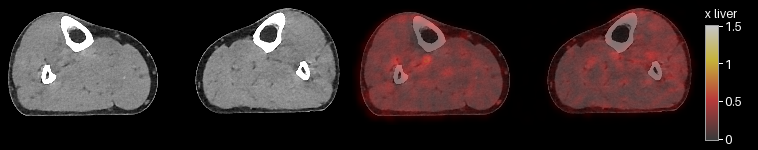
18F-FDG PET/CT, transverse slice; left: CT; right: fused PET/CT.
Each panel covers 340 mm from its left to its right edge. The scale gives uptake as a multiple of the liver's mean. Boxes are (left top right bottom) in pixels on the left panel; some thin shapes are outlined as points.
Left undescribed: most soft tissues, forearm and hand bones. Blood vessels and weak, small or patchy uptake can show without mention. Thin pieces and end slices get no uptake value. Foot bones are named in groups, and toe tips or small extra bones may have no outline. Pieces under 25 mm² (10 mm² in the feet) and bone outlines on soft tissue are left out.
The slice passes through the lower legs.
On this slice:
Left fibula: (296 61 309 79)
Right fibula: (41 64 56 83)
Left tibia: (253 12 285 52); mean uptake 0.1 times the liver's
Right tibia: (60 15 93 51); mean uptake 0.1 times the liver's